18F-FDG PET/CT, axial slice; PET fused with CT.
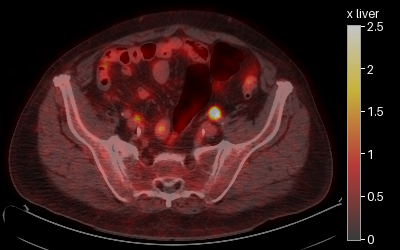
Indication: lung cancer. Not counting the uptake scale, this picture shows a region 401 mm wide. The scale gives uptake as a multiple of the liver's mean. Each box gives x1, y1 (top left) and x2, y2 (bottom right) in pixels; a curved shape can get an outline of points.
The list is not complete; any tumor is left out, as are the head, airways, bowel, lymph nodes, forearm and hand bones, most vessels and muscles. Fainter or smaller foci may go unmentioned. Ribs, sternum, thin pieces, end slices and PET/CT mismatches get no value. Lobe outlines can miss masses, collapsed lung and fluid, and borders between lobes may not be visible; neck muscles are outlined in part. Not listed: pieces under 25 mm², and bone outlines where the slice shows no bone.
The slice passes through the pelvis.
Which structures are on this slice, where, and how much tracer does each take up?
[{"structure": "left iliac artery", "location": "x1=215 y1=116 x2=221 y2=122"}, {"structure": "right iliac artery", "location": "x1=122 y1=110 x2=129 y2=117"}, {"structure": "left iliac vein", "location": "x1=205 y1=126 x2=216 y2=136"}, {"structure": "right iliac vein", "location": "x1=127 y1=118 x2=136 y2=129"}, {"structure": "left deep back muscles", "location": "x1=175 y1=199 x2=199 y2=213", "uptake": "mean uptake 0.3 times the liver's"}, {"structure": "right deep back muscles", "location": "x1=136 y1=198 x2=163 y2=212", "uptake": "mean uptake 0.4 times the liver's"}, {"structure": "left gluteus maximus", "location": "x1=218 y1=183 x2=289 y2=212", "uptake": "mean uptake 0.3 times the liver's"}, {"structure": "right gluteus maximus", "location": "outline 50,175 100,194 113,202 117,210 106,211 66,193 51,182", "uptake": "mean uptake 0.3 times the liver's"}, {"structure": "left gluteus medius", "location": "outline 296,108 302,109 307,118 306,141 300,163 279,177 235,191 237,179 251,161 284,138", "uptake": "mean uptake 0.3 times the liver's"}, {"structure": "right gluteus medius", "location": "x1=38 y1=104 x2=100 y2=187", "uptake": "mean uptake 0.3 times the liver's"}, {"structure": "left gluteus minimus", "location": "outline 288,101 291,103 291,112 285,130 277,140 264,146 277,132"}, {"structure": "right gluteus minimus", "location": "outline 56,93 61,99 66,122 83,148 70,141 60,129 54,105"}, {"structure": "left iliopsoas", "location": "x1=221 y1=91 x2=275 y2=142", "uptake": "mean uptake 0.3 times the liver's"}, {"structure": "right iliopsoas", "location": "x1=75 y1=94 x2=118 y2=138", "uptake": "mean uptake 0.3 times the liver's"}, {"structure": "left ilium", "location": "outline 279,82 288,82 291,90 285,98 275,134 245,159 226,192 218,200 208,201 212,175 223,152 223,142 233,145 244,143 264,128 275,104", "uptake": "mean uptake 0.5 times the liver's"}, {"structure": "right ilium", "location": "outline 61,75 69,78 73,100 82,124 101,140 112,138 111,149 127,187 125,201 113,193 91,150 71,131 62,93 53,80", "uptake": "mean uptake 0.5 times the liver's"}, {"structure": "sacrum", "location": "x1=113 y1=140 x2=222 y2=206", "uptake": "mean uptake 0.5 times the liver's"}]
Further areas of uptake in the abdomen or pelvis: x1=210 y1=108 x2=219 y2=117; peak above 2.5 times the liver's mean, the top of the scale.